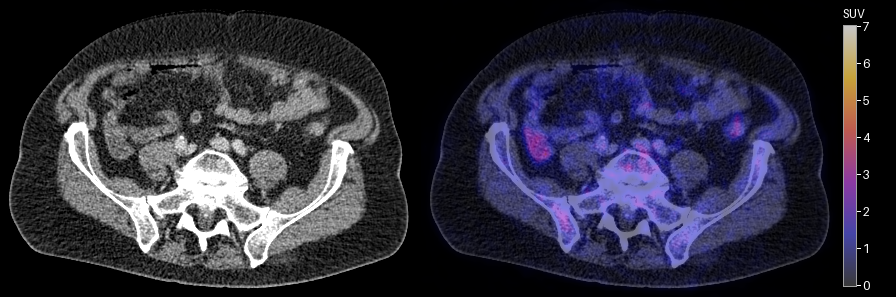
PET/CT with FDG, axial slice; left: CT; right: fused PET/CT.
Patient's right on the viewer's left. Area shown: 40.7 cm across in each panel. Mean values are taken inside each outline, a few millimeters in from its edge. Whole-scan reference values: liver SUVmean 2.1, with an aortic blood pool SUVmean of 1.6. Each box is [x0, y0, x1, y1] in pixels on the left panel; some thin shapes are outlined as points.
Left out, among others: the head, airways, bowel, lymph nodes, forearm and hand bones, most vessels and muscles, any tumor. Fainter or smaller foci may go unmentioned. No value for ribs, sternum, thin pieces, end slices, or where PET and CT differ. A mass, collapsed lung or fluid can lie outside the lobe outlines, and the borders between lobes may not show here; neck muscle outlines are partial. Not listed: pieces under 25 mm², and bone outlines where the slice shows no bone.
The slice passes through the pelvis.
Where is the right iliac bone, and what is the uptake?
Outline 84,120 87,153 98,178 122,196 144,197 147,212 154,219 158,233 147,252 141,249 136,239 138,231 132,216 102,192 70,155 65,133 72,123; mean SUV 1.6.
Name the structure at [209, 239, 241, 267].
Left paraspinal muscles, mean SUV 0.6.
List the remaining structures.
Right iliacus muscle: [107, 177, 141, 193]; mean SUV 0.9
Left iliac vein: [210, 137, 231, 152]
Left psoas muscle: [249, 151, 286, 186]; mean SUV 0.7
Right gluteus medius: outline 59,154 69,159 96,193 114,203 131,219 134,224 131,233 121,232 81,212 62,196 56,181; mean SUV 0.6
Right paraspinal muscles: [158, 233, 197, 264]; mean SUV 0.5
Left gluteus medius: outline 352,163 360,171 363,187 363,206 354,223 289,252 276,252 273,245 285,231 339,195; mean SUV 0.6
Left gluteus maximus: [284, 257, 292, 261]
Left iliac bone: outline 335,139 348,143 352,150 346,156 345,172 337,189 314,209 285,226 271,240 266,258 252,267 244,250 245,240 262,226 269,211 295,213 322,192 329,181; mean SUV 1.4
Right iliac vein: [178, 143, 194, 155]
Vertebra: [180, 151, 243, 184]; mean SUV 1.7
Left iliac artery: [233, 139, 246, 155]
Right psoas muscle: [141, 142, 175, 175]; mean SUV 0.8
Left iliacus muscle: outline 326,148 331,156 331,167 325,187 308,202 292,209 278,209 276,200 284,191 303,187 312,178; mean SUV 0.8
Sacrum: [147, 179, 268, 232] and outline 184,213 191,217 195,229 201,233 209,233 223,220 229,235 215,233 207,236 206,247 202,250 198,236 192,230 176,227; mean SUV 1.3
Right iliac artery: [175, 136, 186, 147]